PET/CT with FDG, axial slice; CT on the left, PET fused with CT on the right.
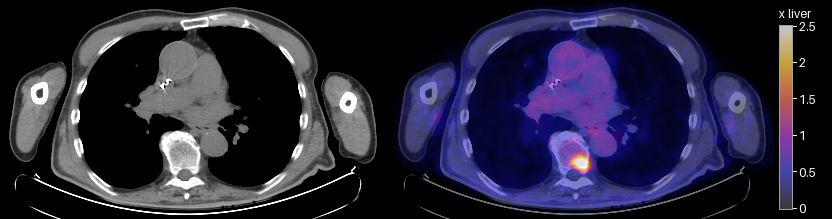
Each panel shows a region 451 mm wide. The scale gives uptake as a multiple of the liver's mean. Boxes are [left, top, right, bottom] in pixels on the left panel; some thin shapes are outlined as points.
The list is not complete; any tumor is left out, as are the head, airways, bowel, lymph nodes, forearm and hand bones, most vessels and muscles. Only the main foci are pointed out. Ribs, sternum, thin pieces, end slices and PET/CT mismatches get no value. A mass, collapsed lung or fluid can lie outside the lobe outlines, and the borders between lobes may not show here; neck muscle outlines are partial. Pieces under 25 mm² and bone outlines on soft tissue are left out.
Chest.
Anatomy and uptake:
- Left lower lobe: [209, 126, 298, 185]; mean uptake 0.3 times the liver's
- Right lower lobe: [80, 115, 181, 187]; mean uptake 0.3 times the liver's
- Right middle lobe: [80, 87, 139, 134]; mean uptake 0.3 times the liver's
- Left upper lobe: [197, 27, 300, 130]; mean uptake 0.2 times the liver's
- Right upper lobe: [82, 31, 185, 95]; mean uptake 0.2 times the liver's
- Left atrium: [190, 110, 197, 115]
- Aorta: [162, 41, 195, 78] and [201, 129, 227, 157]; mean uptake 0.8 times the liver's
- Pulmonary artery: [146, 55, 220, 113] and [242, 127, 246, 132]; mean uptake 0.7 times the liver's
- Left deep back muscles: [191, 188, 223, 199]; mean uptake 0.4 times the liver's
- Right deep back muscles: [150, 187, 181, 200]; mean uptake 0.4 times the liver's
- Left humerus: [340, 92, 356, 112]; mean uptake 0.2 times the liver's
- Right humerus: [31, 81, 48, 103]; mean uptake 0.3 times the liver's
- Sternum: [181, 17, 209, 29]
- Vertebra: [163, 132, 199, 174] and [166, 178, 202, 188]; mean uptake 0.7 times the liver's outside the focus
- Right ribs: [99, 39, 118, 54] and [77, 81, 86, 94] and [72, 110, 79, 124] and [75, 140, 83, 157] and [90, 173, 116, 195]
- Left ribs: [243, 21, 256, 29] and [280, 48, 293, 63] and [298, 84, 305, 98] and [299, 115, 306, 129] and [291, 145, 301, 159] and [258, 174, 283, 193]
Focal uptake in the spine, at [184, 157, 201, 168]: peak above 2.5 times the liver's mean, the top of the scale.